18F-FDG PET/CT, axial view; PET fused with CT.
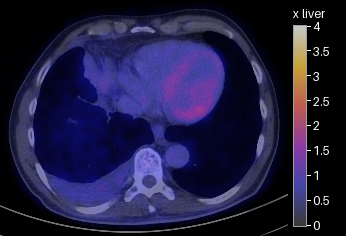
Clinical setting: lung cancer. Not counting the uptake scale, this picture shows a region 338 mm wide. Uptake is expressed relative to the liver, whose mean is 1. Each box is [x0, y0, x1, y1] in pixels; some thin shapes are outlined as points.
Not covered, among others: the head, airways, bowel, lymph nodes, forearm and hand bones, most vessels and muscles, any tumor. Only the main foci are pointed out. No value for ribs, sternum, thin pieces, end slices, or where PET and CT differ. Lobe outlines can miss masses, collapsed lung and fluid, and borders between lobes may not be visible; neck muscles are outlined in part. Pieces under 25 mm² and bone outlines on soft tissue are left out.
Chest.
Left lower lobe, [165, 97, 261, 195], mean uptake 0.2 times the liver's. The right lower lobe is at [34, 48, 153, 182], mean uptake 0.4 times the liver's. Left upper lobe [205, 32, 258, 108]: mean uptake 0.2 times the liver's. The myocardium is at outline 203,49 214,51 222,59 226,72 224,86 217,101 206,114 194,121 181,122 171,113 185,114 195,111 209,100 220,77 218,61 211,54 203,54 197,58 180,84 170,93 166,106 162,91 183,64, mean uptake 1.3 times the liver's. The right atrium is at [117, 67, 159, 111], mean uptake 0.8 times the liver's. Left ventricle [167, 55, 219, 113]: mean uptake 1.0 times the liver's. Right ventricle, [137, 41, 202, 91], mean uptake 0.8 times the liver's. Aorta [165, 144, 189, 168]: mean uptake 0.8 times the liver's. Inferior vena cava: [118, 96, 141, 114]. The left deep back muscles are at [154, 196, 193, 212], mean uptake 0.4 times the liver's. Right deep back muscles, [114, 196, 146, 213], mean uptake 0.4 times the liver's. Sternum: [132, 27, 153, 31]. Vertebrae (parts of two levels) [124, 148, 173, 201] and [149, 206, 153, 210]: mean uptake 0.9 times the liver's. The right ribs are at [37, 64, 48, 85] and [30, 99, 35, 115] and [28, 129, 34, 146] and [36, 164, 49, 189] and outline 115,198 116,200 106,209 96,213 85,213 78,210 78,208 90,208 102,205. Left ribs at [251, 62, 261, 83] and [260, 101, 265, 119] and [256, 136, 263, 156] and outline 236,186 238,187 237,190 220,202 209,204 199,201 199,199 215,198.